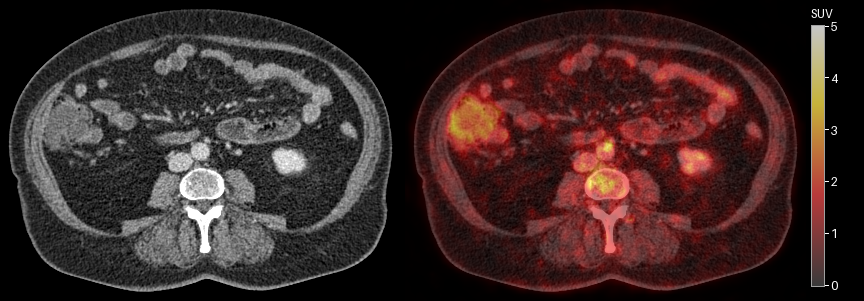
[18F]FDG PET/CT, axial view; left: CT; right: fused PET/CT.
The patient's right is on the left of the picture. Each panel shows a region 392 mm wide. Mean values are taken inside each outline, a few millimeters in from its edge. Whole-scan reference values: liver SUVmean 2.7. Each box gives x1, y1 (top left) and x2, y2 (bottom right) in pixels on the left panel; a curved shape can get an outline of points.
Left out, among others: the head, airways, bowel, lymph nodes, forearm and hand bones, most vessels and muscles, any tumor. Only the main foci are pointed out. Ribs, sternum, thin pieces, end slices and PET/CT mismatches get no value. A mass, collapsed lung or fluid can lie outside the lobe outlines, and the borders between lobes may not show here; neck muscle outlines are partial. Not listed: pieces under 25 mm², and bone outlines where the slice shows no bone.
Abdominal level.
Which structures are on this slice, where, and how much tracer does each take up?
Structures:
Left kidney: x1=273 y1=149 x2=304 y2=173; SUVmean 2.1, below the liver
Aorta: x1=191 y1=143 x2=209 y2=159; SUVmean 2.5, similar to the liver
Inferior vena cava: x1=168 y1=152 x2=192 y2=171; SUVmean 1.9, below the liver
Left deep back muscles: x1=211 y1=215 x2=269 y2=263; SUVmean 0.8
Right deep back muscles: x1=137 y1=220 x2=199 y2=265; SUVmean 0.9
Left psoas: x1=226 y1=171 x2=253 y2=202; SUVmean 1.2
Right psoas: x1=151 y1=172 x2=176 y2=208; SUVmean 1.3
Vertebra: x1=180 y1=168 x2=223 y2=199 and outline 218,206 219,216 212,219 206,228 206,242 210,248 208,251 201,251 203,237 200,225 196,219 187,216 187,209 193,209 205,216; SUVmean 2.4